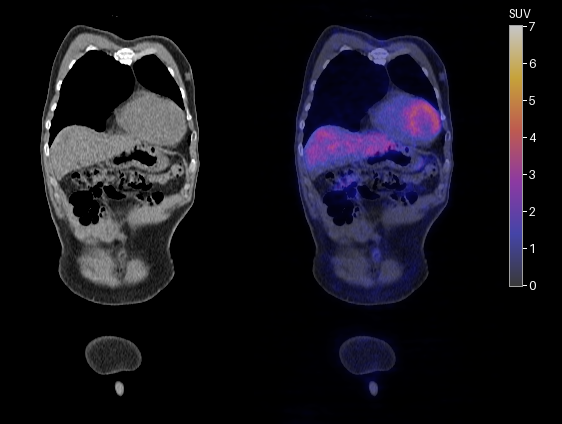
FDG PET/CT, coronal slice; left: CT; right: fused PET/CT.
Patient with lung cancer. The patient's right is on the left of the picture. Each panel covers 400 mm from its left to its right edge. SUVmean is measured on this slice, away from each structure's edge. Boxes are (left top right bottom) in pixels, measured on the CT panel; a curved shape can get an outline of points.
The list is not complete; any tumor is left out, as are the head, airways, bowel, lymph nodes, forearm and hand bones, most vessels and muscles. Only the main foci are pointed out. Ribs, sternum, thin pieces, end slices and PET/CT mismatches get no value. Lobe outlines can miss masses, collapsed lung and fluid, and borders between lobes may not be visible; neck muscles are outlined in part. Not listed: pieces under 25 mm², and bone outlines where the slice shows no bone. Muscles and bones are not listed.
The plane lies in the front part of the trunk.
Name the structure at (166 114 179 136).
Left ventricle.
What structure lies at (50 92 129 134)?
Right middle lobe, SUVmean 0.4.
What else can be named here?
Stomach: (106 143 168 172); SUVmean 1.0
Right lower lobe: (50 133 53 142)
Right upper lobe: (60 51 132 95); SUVmean 0.3
Left upper lobe: (134 56 183 108); SUVmean 0.2
Myocardium: (158 101 185 142); SUVmean 3.2
Right ventricle: (117 92 165 143); SUVmean 1.5
Liver: (50 126 140 179); SUVmean 2.0